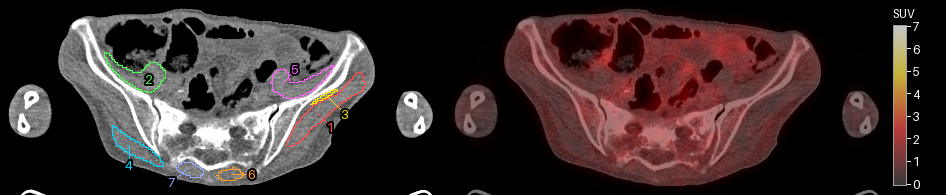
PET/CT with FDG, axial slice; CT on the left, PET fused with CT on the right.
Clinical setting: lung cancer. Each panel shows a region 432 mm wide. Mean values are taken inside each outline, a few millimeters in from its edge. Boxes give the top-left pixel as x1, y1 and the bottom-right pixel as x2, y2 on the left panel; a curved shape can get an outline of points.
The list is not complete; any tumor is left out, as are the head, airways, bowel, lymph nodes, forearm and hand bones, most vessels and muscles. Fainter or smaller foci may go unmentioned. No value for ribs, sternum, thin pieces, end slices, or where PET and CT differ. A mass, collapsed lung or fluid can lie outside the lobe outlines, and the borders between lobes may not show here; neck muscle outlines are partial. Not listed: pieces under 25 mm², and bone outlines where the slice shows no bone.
The slice passes through the pelvis.
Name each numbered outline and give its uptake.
1: left gluteus medius, SUVmean 0.7
2: right iliopsoas, SUVmean 0.9
3: left gluteus minimus
4: right gluteus maximus, SUVmean 0.7
5: left iliopsoas, SUVmean 0.8
6: left deep back muscles
7: right deep back muscles, SUVmean 0.9
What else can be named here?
Right iliac artery: x1=161 y1=78 x2=171 y2=86
Left iliac vein: x1=258 y1=90 x2=269 y2=103
Right iliac vein: x1=166 y1=82 x2=175 y2=91
Left gluteus maximus: outline 313,135 316,135 314,143 302,157 280,171 264,174 283,153 299,146; SUVmean 0.8
Right gluteus medius: outline 67,61 74,62 95,84 125,105 134,122 135,134 130,134 113,120 88,89 66,74 64,64; SUVmean 0.7
Right gluteus minimus: outline 75,39 78,39 82,45 86,63 117,92 110,91 79,68
Left ilium: outline 347,36 356,36 362,42 362,49 349,62 345,77 337,86 303,105 277,154 263,165 272,138 270,119 283,102 308,95 326,80 346,48; SUVmean 1.2
Right ilium: outline 83,18 88,21 109,68 151,99 152,108 159,118 159,128 155,132 157,152 147,145 139,132 123,93 90,66 83,38 72,28 73,22; SUVmean 1.2
Sacrum: x1=158 y1=102 x2=271 y2=171; SUVmean 1.4